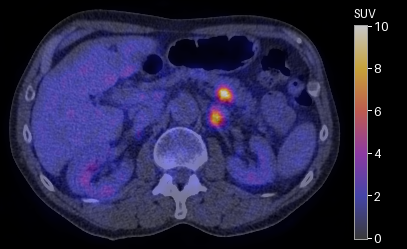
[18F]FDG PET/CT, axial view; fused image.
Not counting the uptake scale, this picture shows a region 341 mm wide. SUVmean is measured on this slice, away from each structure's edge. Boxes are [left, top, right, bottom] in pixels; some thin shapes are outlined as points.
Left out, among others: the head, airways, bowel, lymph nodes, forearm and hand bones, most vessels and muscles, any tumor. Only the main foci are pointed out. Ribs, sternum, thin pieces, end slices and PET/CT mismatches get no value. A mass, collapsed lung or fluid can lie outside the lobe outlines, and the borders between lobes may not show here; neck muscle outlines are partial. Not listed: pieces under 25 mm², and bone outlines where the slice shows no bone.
Abdominal level.
The left adrenal gland is at [211, 105, 228, 118], overlapped by the focus. Left kidney [226, 136, 276, 184]: SUVmean 2.0. The right kidney is at [66, 145, 133, 195], SUVmean 2.2. The liver is at [32, 36, 157, 175], SUVmean 2.0. Pancreas outline 181,68 203,69 217,76 236,79 254,100 253,110 248,112 247,105 231,101 215,92 207,81 190,76 168,85 158,84 158,80 and [257, 119, 264, 128]: SUVmean 1.6 away from the focus. Spleen [277, 123, 314, 176]: SUVmean 1.6. Stomach [168, 36, 257, 72]: SUVmean 0.5. Aorta [168, 94, 197, 124]: SUVmean 1.4. The inferior vena cava is at [134, 105, 159, 128], SUVmean 1.9. Portal and splenic vein, [111, 88, 151, 102] and [204, 86, 216, 95], SUVmean 1.5. Left deep back muscles [189, 190, 265, 224]: SUVmean 0.7. Right deep back muscles [84, 193, 173, 225]: SUVmean 0.6. The left psoas is at [208, 139, 223, 178], SUVmean 0.7. Right psoas, [137, 143, 153, 178], SUVmean 0.8. Vertebrae (parts of two levels) [154, 126, 207, 170] and [152, 173, 170, 193] and [189, 174, 205, 192] and [164, 182, 194, 218]: SUVmean 1.5. The right ribs are at [26, 85, 34, 99] and [23, 125, 30, 141] and [40, 174, 53, 190] and [83, 199, 96, 201]. Left ribs at [309, 85, 319, 95] and [320, 125, 327, 139] and [301, 171, 313, 185] and [263, 193, 274, 196].
Focal uptake at the edge of the pancreas, at [216, 86, 232, 102]: peak above SUV 10, the top of the scale. Focal uptake over the left adrenal gland, at [209, 108, 223, 126]: peak SUV 8.7 in this picture.